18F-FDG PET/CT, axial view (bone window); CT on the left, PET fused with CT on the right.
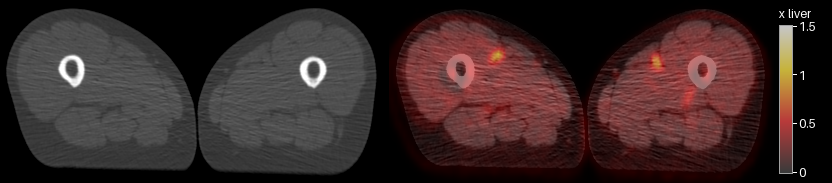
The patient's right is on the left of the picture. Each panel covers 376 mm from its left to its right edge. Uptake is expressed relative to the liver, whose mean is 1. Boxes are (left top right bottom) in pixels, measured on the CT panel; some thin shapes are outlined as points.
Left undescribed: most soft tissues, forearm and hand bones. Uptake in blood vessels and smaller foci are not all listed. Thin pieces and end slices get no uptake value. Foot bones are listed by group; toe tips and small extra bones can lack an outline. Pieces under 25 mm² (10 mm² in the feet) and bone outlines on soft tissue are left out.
The slice passes through the thighs.
| Structure | Location | Uptake |
|---|---|---|
| left femur | (299 55 327 88) | about 0.3 x liver |
| right femur | (58 53 85 88) | about 0.3 x liver |